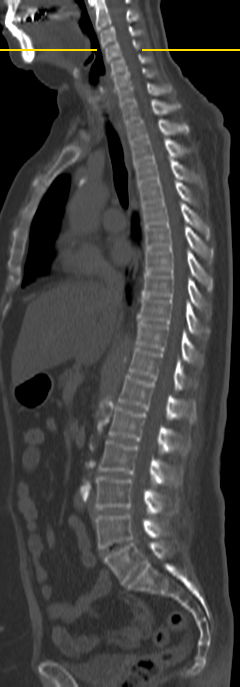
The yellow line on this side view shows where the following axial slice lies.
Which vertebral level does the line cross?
The slice is at C4.
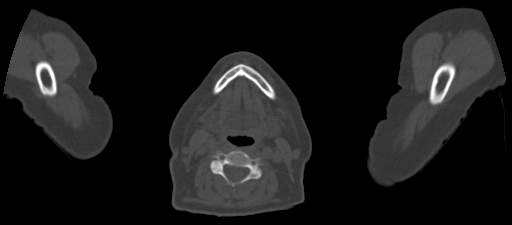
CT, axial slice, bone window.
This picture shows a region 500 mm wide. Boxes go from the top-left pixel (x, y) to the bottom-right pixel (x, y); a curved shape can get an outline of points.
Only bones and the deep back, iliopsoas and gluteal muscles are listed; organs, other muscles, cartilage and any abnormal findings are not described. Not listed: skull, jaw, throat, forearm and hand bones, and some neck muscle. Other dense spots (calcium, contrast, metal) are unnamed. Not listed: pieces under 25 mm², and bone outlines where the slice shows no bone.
Labeled structures:
- C4: (211, 150) to (260, 186)
- Left humerus: (429, 60) to (455, 105)
- Right humerus: (35, 60) to (57, 97)